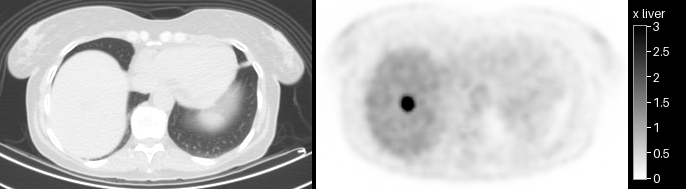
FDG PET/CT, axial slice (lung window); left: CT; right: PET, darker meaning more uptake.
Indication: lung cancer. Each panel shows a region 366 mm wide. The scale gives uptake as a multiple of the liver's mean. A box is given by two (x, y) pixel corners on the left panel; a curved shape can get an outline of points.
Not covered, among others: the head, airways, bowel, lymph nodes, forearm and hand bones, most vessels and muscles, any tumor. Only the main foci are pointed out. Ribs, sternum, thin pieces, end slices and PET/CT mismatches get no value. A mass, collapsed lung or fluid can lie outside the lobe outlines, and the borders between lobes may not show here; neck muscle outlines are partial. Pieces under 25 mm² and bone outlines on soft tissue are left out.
Lower chest and upper abdomen.
Liver (52, 51)-(126, 157): mean uptake on this slice 1.0 times the whole liver's mean outside the focus. Left lower lobe (167, 65)-(257, 158): mean uptake 0.2 times the liver's. Right lower lobe: (103, 131)-(130, 157). The right middle lobe is at (65, 37)-(134, 59). The left upper lobe is at (232, 46)-(247, 66). The myocardium is at outline (218, 46) (226, 47) (234, 55) (235, 69) (232, 78) (214, 97) (194, 100) (184, 90) (182, 80) (204, 54). The left ventricle is at (200, 51)-(230, 87), mean uptake 0.5 times the liver's. Right ventricle, (151, 45)-(211, 80), mean uptake 0.6 times the liver's. Aorta (153, 90)-(174, 111): mean uptake 0.7 times the liver's. Inferior vena cava, (131, 74)-(154, 91), mean uptake 0.7 times the liver's. The left deep back muscles are at (153, 154)-(193, 170), mean uptake 0.3 times the liver's. The right deep back muscles are at (112, 154)-(146, 169), mean uptake 0.4 times the liver's. Sternum at (149, 40)-(157, 45). Vertebra at (132, 111)-(164, 138) and (135, 146)-(163, 160). Right ribs at (61, 42)-(75, 55) and (47, 67)-(56, 82) and (44, 96)-(49, 114) and (48, 130)-(62, 151) and (86, 160)-(106, 166). The left ribs are at (234, 41)-(247, 51) and (253, 63)-(262, 77) and (258, 92)-(261, 109) and (239, 131)-(253, 150) and (192, 158)-(213, 164).
There is a focus of increased uptake in the liver (peak above 3 times the liver's mean, the top of the scale), at (85, 96)-(98, 111).